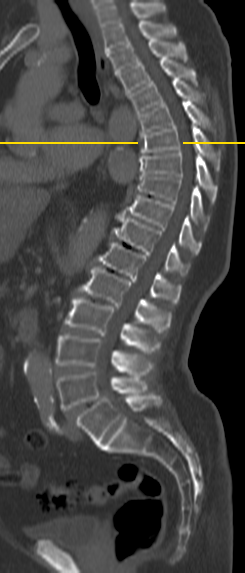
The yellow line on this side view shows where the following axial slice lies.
Level: T7.
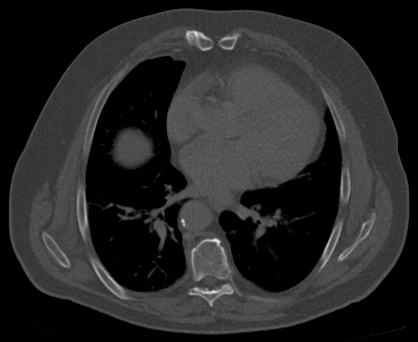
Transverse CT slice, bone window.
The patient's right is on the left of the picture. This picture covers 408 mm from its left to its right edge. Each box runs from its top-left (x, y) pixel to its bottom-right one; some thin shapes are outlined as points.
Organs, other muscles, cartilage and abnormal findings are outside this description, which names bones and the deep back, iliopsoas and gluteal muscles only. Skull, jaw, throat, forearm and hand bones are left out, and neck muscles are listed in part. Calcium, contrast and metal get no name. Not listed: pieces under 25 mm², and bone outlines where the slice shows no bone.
T7 vertebra at (191, 238) to (228, 280) and (189, 286) to (233, 305). The left 5th rib is at (323, 92) to (344, 137). The left 6th rib is at (340, 167) to (350, 202). Left 7th rib: outline (340, 221) (341, 228) (335, 247) (329, 259) (325, 261) (319, 271) (322, 265) (320, 258) (334, 227). The left 8th rib is at (252, 296) to (273, 300). Right 5th rib: outline (120, 72) (102, 104) (90, 146) (85, 154) (83, 144) (89, 118) (103, 89). The right 6th rib is at (77, 187) to (87, 239). Right 7th rib at outline (91, 260) (95, 260) (108, 276) (124, 289) (124, 293) (130, 299) (122, 299) (112, 293) (94, 270). Sternum at (198, 35) to (236, 50). Left scapula: outline (372, 215) (375, 216) (375, 219) (368, 234) (343, 259) (338, 260) (342, 252) (355, 241) (363, 223) (369, 220). Right scapula at (43, 233) to (69, 266). Left deep back muscles at (217, 297) to (258, 314). The right deep back muscles are at (168, 298) to (205, 316).